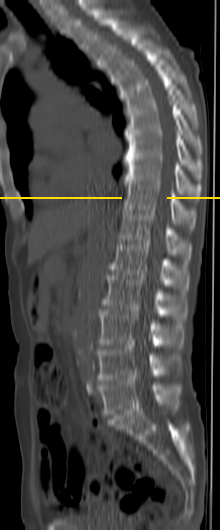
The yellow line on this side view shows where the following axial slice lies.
The line runs through the body of T11.
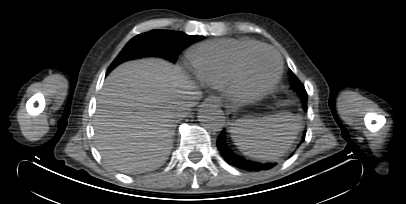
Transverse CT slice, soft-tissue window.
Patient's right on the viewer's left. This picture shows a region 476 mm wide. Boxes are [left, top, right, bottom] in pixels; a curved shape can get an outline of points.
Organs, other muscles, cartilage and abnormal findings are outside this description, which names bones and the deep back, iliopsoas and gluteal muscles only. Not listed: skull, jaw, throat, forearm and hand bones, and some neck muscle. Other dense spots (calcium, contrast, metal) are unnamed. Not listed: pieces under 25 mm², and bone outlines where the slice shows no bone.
Part of T10: [192, 179, 197, 187]. T11 vertebra: [175, 125, 216, 174]. Left 6th rib at [287, 59, 296, 72]. Left 7th rib at [305, 81, 312, 95]. Left 8th rib: [308, 107, 312, 119]. The left 9th rib is at [306, 129, 311, 142]. The left 10th rib is at [282, 155, 297, 168]. Left 11th rib at [213, 151, 240, 174]. Right 6th rib at [96, 71, 104, 89]. Right 7th rib: [89, 98, 95, 115]. The right 8th rib is at [87, 126, 92, 137]. The right 9th rib is at [92, 148, 99, 162]. The right 10th rib is at [116, 174, 132, 182]. The right 11th rib is at [170, 154, 177, 166]. The sternum is at [189, 22, 211, 34]. Left humerus at [365, 113, 384, 131]. Right humerus at [27, 93, 44, 114]. Left deep back muscles: [199, 171, 241, 186]. Right deep back muscles at [149, 171, 191, 186].